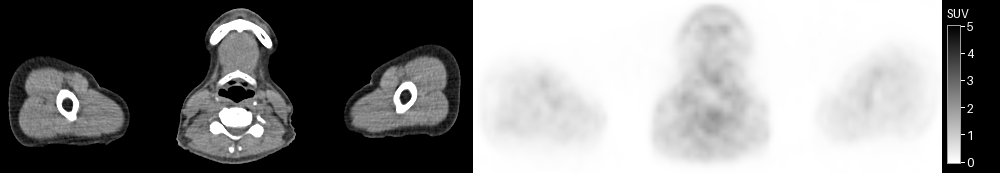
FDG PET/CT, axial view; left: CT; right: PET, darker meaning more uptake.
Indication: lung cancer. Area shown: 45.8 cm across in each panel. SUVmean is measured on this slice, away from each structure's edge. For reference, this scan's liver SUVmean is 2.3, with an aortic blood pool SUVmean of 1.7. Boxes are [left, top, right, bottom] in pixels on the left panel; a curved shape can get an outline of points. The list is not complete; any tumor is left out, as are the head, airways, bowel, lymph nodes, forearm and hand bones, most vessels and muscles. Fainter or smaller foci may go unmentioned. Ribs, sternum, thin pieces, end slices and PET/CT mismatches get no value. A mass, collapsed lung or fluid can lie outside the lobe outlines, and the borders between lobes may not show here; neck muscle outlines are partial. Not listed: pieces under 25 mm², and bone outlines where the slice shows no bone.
Level of the middle cervical spine.
| Structure | Location | Uptake |
|---|---|---|
| left humerus | [394, 81, 416, 113] | mean SUV 0.6 |
| right humerus | [57, 89, 78, 120] | mean SUV 0.6 |
| cervical vertebrae (parts of two levels) | [223, 107, 251, 125] and [220, 112, 231, 125] and [257, 115, 265, 122] and [211, 121, 236, 138] and [249, 124, 262, 131] and [252, 132, 262, 135] | - |